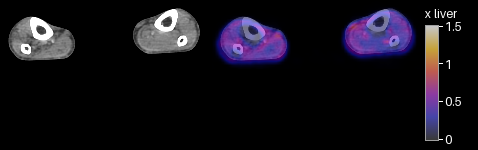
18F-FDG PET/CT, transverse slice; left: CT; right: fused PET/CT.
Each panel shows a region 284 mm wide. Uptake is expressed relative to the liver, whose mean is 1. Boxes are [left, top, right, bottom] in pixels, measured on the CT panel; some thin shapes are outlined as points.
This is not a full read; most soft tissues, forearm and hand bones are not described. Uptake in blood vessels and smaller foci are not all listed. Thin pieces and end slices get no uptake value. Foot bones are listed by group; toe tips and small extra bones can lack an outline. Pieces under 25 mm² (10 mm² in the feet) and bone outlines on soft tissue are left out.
The slice passes through the lower legs.
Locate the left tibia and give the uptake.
At [155, 9, 177, 31]; mean uptake 0.2 times the liver's.
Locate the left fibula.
At [177, 35, 187, 46].
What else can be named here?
Right tibia: [30, 17, 52, 40]; mean uptake 0.2 times the liver's
Right fibula: [21, 44, 30, 54]